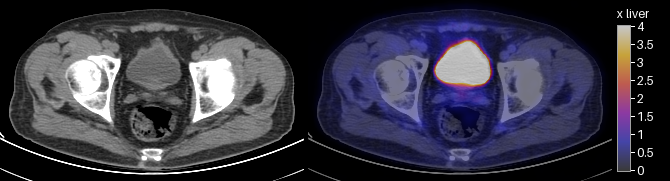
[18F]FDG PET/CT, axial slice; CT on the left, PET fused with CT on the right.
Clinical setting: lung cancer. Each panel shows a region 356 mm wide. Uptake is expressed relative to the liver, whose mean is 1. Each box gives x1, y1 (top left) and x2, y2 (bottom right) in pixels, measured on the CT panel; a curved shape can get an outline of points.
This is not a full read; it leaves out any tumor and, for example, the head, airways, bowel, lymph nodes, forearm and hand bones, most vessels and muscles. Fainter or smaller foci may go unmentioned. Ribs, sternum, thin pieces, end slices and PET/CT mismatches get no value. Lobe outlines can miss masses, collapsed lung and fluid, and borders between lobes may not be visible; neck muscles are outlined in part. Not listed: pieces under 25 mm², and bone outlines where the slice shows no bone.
Pelvis.
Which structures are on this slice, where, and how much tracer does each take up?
Urinary bladder x1=127 y1=41 x2=180 y2=89: peak over 4 x liver, where the scale ends. The left external iliac or femoral artery is at x1=199 y1=44 x2=207 y2=52. Right external iliac or femoral artery: x1=102 y1=40 x2=109 y2=47. The left external iliac or femoral vein is at x1=191 y1=51 x2=200 y2=60. Right external iliac or femoral vein at x1=109 y1=43 x2=119 y2=52. Left gluteus maximus, x1=175 y1=111 x2=270 y2=155, mean uptake 0.3 times the liver's. Right gluteus maximus outline 40,108 98,127 122,141 130,153 123,155 85,140 46,133 34,123: mean uptake 0.3 times the liver's. Left gluteus medius x1=245 y1=63 x2=279 y2=112: mean uptake 0.4 times the liver's. Right gluteus medius x1=26 y1=58 x2=54 y2=104: mean uptake 0.4 times the liver's. The left gluteus minimus is at x1=235 y1=59 x2=256 y2=104. Right gluteus minimus: outline 52,69 56,71 61,87 72,102 60,98 52,89 49,78 49,73. Left iliopsoas x1=203 y1=39 x2=244 y2=59: mean uptake 0.3 times the liver's. Right iliopsoas, x1=69 y1=34 x2=104 y2=54, mean uptake 0.5 times the liver's. The left ilium and acetabulum are at x1=190 y1=61 x2=233 y2=121, mean uptake 0.2 times the liver's. Right hip bone around the acetabulum, x1=74 y1=55 x2=119 y2=120, mean uptake 0.3 times the liver's. Coccyx or lowest sacrum: x1=142 y1=149 x2=161 y2=159. Left femur at x1=209 y1=72 x2=234 y2=95. The right femur is at x1=66 y1=59 x2=100 y2=95, mean uptake 0.2 times the liver's.